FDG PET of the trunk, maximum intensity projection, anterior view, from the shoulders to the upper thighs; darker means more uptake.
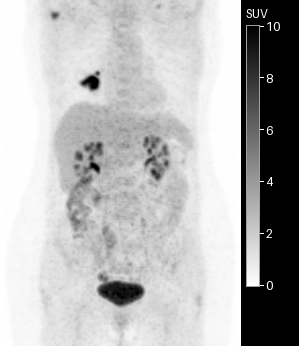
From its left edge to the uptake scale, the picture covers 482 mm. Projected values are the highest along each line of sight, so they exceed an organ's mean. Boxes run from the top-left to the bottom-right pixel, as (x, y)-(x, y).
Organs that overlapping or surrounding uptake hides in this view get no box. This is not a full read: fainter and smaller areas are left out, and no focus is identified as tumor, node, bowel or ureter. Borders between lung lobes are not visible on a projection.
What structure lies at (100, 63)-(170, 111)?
Heart, peak SUV 3.0 in this picture.
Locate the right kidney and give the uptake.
At (66, 134)-(108, 193); peak above SUV 10, the top of the scale.
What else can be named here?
Left kidney: (139, 128)-(174, 187); peak SUV 8.6 in this picture
Liver: (52, 100)-(175, 195); projected value about SUV 2.8
Urinary bladder: (95, 272)-(145, 309); peak above SUV 10, the top of the scale
Spleen: (149, 110)-(194, 151); projected value about SUV 2.3
Focal uptake in the right lung field, in or next to the right lower lobe, at (78, 69)-(100, 91): peak above SUV 10, the top of the scale. Focal uptake at the level of the lower neck or upper chest, 14 cm right of the midline, at (49, 11)-(60, 19): peak SUV 7.2 in this picture.
Further areas of uptake project over the abdomen or pelvis at (66, 180)-(82, 211), (68, 209)-(84, 231), (105, 234)-(114, 249), (92, 191)-(102, 204), (101, 225)-(108, 235) and (83, 185)-(88, 187); highest among them: peak SUV 6.0 in this picture.